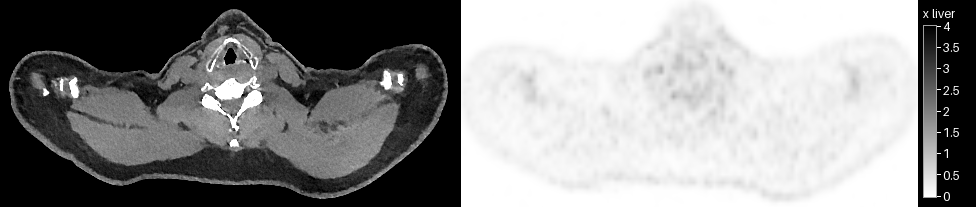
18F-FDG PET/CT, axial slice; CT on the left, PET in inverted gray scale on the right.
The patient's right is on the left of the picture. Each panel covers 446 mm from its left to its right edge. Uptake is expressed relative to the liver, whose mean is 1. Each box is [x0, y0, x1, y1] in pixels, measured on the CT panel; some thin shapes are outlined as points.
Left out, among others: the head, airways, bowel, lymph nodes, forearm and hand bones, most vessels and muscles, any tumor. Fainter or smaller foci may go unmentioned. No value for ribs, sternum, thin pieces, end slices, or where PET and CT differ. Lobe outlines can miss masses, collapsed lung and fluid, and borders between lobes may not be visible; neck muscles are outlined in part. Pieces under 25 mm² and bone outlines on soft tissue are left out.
Middle of the neck.
On this slice:
Left deep back muscles (part): [241, 113, 271, 143]; mean uptake 0.3 times the liver's
Right deep back muscles (part): [195, 118, 225, 141]; mean uptake 0.3 times the liver's
Left clavicle: [376, 69, 392, 91]
Right clavicle: [70, 75, 86, 97]
Left scapula: [399, 70, 425, 95]
Right scapula: [38, 72, 63, 99]
Cervical vertebrae (parts of two levels): [251, 78, 258, 86] and [217, 80, 243, 99] and [244, 90, 261, 103] and [202, 95, 221, 108] and [244, 101, 261, 108] and [230, 135, 239, 146]; mean uptake 0.6 times the liver's